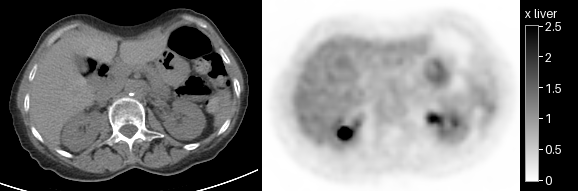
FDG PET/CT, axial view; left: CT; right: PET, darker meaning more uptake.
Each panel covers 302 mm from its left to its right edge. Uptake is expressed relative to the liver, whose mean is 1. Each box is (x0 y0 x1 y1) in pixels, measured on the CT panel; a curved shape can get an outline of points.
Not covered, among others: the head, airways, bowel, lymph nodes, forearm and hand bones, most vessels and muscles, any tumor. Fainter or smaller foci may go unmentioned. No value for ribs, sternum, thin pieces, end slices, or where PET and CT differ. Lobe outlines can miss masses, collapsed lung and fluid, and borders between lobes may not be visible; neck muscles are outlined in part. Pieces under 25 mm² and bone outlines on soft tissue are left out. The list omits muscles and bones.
Abdomen.
Gallbladder at (73 54 85 70). The left kidney is at (163 102 206 139), about 1.2 x liver. Right kidney: (62 113 84 148). The liver is at (31 33 117 146) and (120 31 169 65), here 1.0 times the whole liver's mean. Pancreas, outline 120,63 134,67 153,67 161,82 169,88 167,97 158,96 148,77 139,69 120,78 114,76 113,67, about 0.7 x liver. Spleen at (214 107 229 126). Stomach with its contents (155 48 189 83): about 1.1 x liver. Aorta at (125 80 140 93). The IVC is at (97 83 119 101), about 0.7 x liver.
On PET there is increased uptake at (167 115 178 122), in or next to the left kidney (peak above the display maximum of 2.5 x liver). Increased uptake in or close to the right kidney lies at (75 126 91 140); peak above the display maximum of 2.5 x liver.